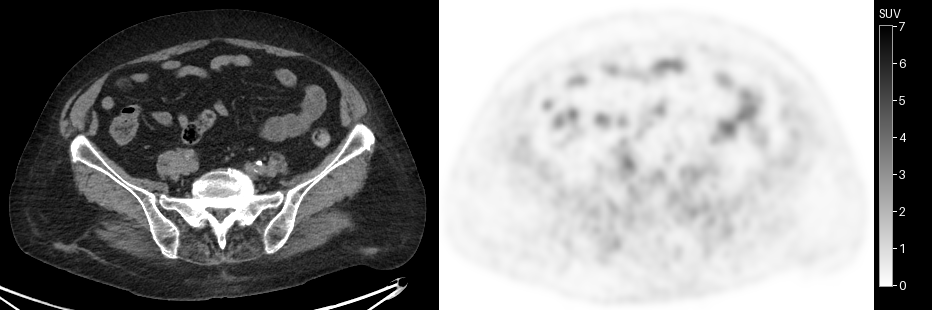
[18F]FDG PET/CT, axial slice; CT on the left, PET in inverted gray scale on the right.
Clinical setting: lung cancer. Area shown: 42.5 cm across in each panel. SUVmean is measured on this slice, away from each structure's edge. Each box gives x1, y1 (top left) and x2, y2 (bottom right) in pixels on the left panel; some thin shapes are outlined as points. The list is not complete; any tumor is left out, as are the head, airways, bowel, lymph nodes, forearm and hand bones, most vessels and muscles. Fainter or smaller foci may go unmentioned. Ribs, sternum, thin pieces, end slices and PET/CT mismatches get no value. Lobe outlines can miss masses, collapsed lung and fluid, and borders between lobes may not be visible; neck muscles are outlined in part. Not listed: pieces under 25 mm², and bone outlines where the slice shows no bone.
Pelvic level.
| Structure | Location | Uptake |
|---|---|---|
| left iliac artery | x1=255 y1=161 x2=264 y2=173 | - |
| right iliac artery | x1=180 y1=149 x2=195 y2=158 | - |
| left iliac vein | x1=244 y1=163 x2=257 y2=178 | - |
| right iliac vein | x1=184 y1=160 x2=194 y2=173 | - |
| left paraspinal muscles | x1=229 y1=233 x2=259 y2=261 | mean SUV 0.7 |
| right paraspinal muscles | x1=181 y1=232 x2=216 y2=264 | mean SUV 0.8 |
| left gluteus maximus | x1=288 y1=211 x2=347 y2=252 | mean SUV 0.7 |
| right gluteus maximus | x1=100 y1=218 x2=151 y2=255 | mean SUV 0.8 |
| left gluteus medius | x1=298 y1=154 x2=368 y2=220 | mean SUV 0.8 |
| right gluteus medius | outline 75,164 85,166 128,195 143,212 146,225 138,225 85,196 74,181 72,167 | mean SUV 0.9 |
| left iliacus muscle | outline 339,145 341,147 338,153 323,168 294,185 288,185 292,177 313,168 | - |
| left psoas muscle | x1=264 y1=155 x2=285 y2=175 | mean SUV 1.3 |
| right psoas muscle | x1=158 y1=152 x2=185 y2=178 | mean SUV 1.1 |
| right iliacus muscle | x1=125 y1=174 x2=161 y2=190 | - |
| left iliac bone | outline 357,125 364,126 371,133 373,142 369,149 334,168 304,194 284,243 268,253 264,233 282,210 287,193 320,173 340,153 | mean SUV 1.2 |
| right iliac bone | outline 80,135 124,180 154,196 156,208 177,230 175,257 162,253 141,204 128,190 104,173 74,160 71,145 | mean SUV 1.3 |
| sacrum | outline 248,191 257,196 278,192 282,199 276,206 264,208 249,224 243,225 235,220 225,232 223,246 209,221 191,225 175,209 164,208 160,203 161,196 191,199 196,195 225,197 | mean SUV 1.5 |
| vertebra | x1=193 y1=170 x2=251 y2=193 | mean SUV 1.4 |